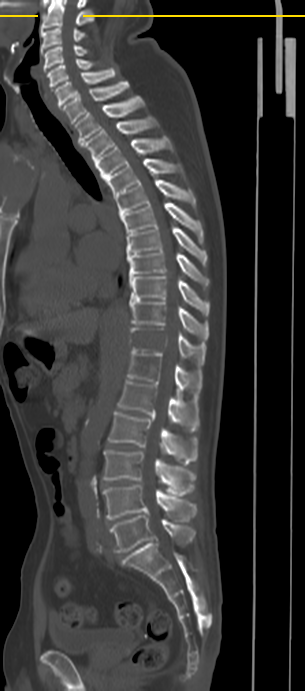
Sagittal CT along the spine; the yellow line, broken over the vertebra, marks the level of the next picture.
Level: C2.
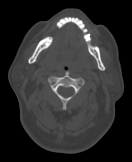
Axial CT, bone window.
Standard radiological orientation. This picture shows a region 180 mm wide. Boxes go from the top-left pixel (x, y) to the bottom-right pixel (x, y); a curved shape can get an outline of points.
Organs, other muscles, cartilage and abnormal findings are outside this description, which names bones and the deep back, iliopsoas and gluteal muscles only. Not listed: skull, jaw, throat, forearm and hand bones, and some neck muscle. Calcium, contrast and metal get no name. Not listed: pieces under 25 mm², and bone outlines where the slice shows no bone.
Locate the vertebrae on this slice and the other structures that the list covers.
C2 vertebra: outline (67, 72) (71, 78) (81, 78) (84, 82) (75, 93) (71, 85) (57, 87) (56, 91) (62, 97) (71, 96) (66, 103) (66, 108) (63, 109) (59, 96) (52, 90) (52, 76) (61, 78)